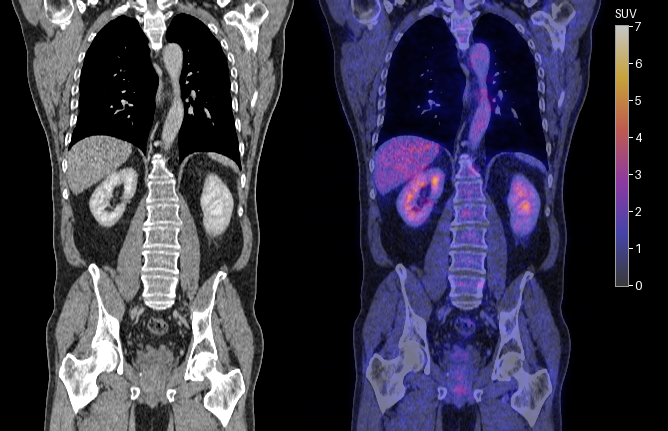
PET/CT with FDG, coronal reformat; CT on the left, PET fused with CT on the right.
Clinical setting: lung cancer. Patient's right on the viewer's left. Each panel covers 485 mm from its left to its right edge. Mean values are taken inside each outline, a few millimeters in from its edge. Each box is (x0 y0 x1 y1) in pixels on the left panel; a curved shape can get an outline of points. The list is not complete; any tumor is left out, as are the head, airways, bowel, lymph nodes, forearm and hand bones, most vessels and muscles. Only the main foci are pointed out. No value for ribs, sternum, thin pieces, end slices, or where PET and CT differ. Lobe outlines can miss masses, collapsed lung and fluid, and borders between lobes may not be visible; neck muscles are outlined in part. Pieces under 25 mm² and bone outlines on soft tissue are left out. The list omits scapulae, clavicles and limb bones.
The plane lies in the back part of the trunk.
The left kidney is at (200 174 232 235), SUVmean about 2.4. Right kidney, (89 169 137 226), SUVmean about 2.7. Liver (66 135 130 194): SUVmean about 2.3. The left lower lobe is at (179 62 240 168), SUVmean about 0.4. The right lower lobe is at (70 64 156 153), SUVmean about 0.5. The left upper lobe is at (166 13 227 72), SUVmean about 0.4. The right upper lobe is at (79 17 149 108), SUVmean about 0.3. Spleen at outline 207,154 217,154 218,156 226,157 229,161 234,163 236,171 232,170 229,166 214,160. Aorta, (161 43 183 151), SUVmean about 1.9. The left gluteus medius is at (216 281 251 366), SUVmean about 0.8. Right gluteus medius (56 272 89 357): SUVmean about 0.8. The left gluteus minimus is at (212 317 229 364), SUVmean about 0.9. Right gluteus minimus, outline 92,302 97,309 95,331 86,348 80,349 76,353 71,353 71,350 77,346 80,337 84,333, SUVmean about 1.0. The left psoas is at (180 202 198 293), SUVmean about 0.9. The left iliopsoas is at (195 283 208 306), SUVmean about 0.6. The right iliopsoas is at (99 202 143 316), SUVmean about 0.9. Left hip bone outline 218,272 226,274 215,290 210,313 210,329 217,357 214,361 202,361 197,365 196,368 201,375 201,379 185,379 185,369 187,368 188,358 194,342 192,331 193,313 195,311 200,313 209,303 213,291 213,283 and (166 388 175 402): SUVmean about 0.8. Right hip bone, outline 92,262 97,266 99,295 109,314 117,320 117,336 122,356 121,374 118,374 115,360 107,349 96,349 92,346 93,337 96,334 96,326 98,325 98,302 94,293 92,275 88,269 89,264 and (130 386 139 398), SUVmean about 0.8. Sacrum (145 300 172 308): SUVmean about 0.7. The vertebrae (parts of 11 levels) are at (136 0 142 1) and (127 0 150 14) and (157 0 176 8) and (155 11 159 14) and (143 13 165 31) and (147 32 162 46) and (153 45 160 50) and (148 159 172 177) and (146 182 177 201) and (143 204 181 224) and (143 227 179 246) and (141 251 178 273) and (141 275 176 297), SUVmean about 1.6. Right ribs at (112 6 127 14) and (137 15 142 21) and (88 34 95 40) and (79 52 83 61) and (74 69 79 80) and (71 86 76 95) and (70 101 76 110) and (70 114 75 126) and (65 135 70 145) and (62 159 65 171) and (63 191 67 198). The left ribs are at (165 11 171 18) and (208 24 217 33) and (220 39 227 48) and (228 52 234 63) and (230 67 236 78) and (232 82 236 93) and (232 99 236 110) and (235 120 239 130) and (239 142 243 156) and (241 174 243 186) and (238 208 242 215).
On PET there is increased uptake at (215 202 220 209), in or next to the left kidney (peak SUV 4.5 in this picture). On PET there is increased uptake at (100 195 104 200) and (125 176 129 185), in or next to the right kidney (brightest of these: peak SUV 5.0 in this picture).